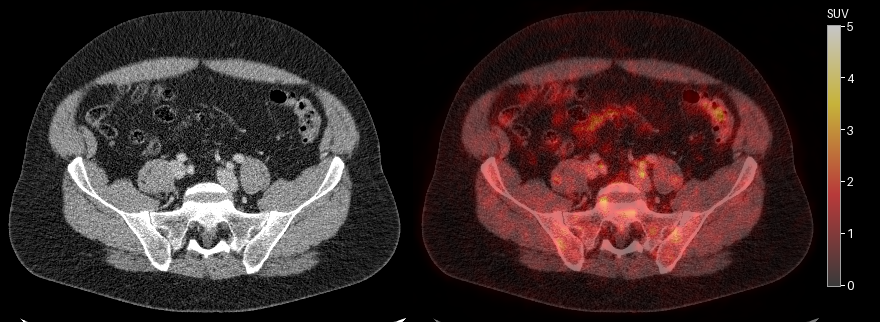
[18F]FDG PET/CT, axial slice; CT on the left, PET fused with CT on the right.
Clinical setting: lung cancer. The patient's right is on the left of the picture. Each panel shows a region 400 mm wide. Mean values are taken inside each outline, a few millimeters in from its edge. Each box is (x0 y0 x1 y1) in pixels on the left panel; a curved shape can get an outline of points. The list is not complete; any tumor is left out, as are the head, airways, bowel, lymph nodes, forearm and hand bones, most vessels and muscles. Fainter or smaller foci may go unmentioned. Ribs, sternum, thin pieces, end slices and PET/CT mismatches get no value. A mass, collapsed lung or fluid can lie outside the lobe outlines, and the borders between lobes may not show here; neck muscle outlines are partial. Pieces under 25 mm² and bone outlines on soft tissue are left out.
Pelvic level.
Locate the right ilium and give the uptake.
Outline 77,156 82,159 91,186 103,198 126,212 147,210 151,225 170,246 170,263 165,271 152,265 145,247 122,215 75,183 68,166; SUVmean 1.7.
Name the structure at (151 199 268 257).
Sacrum, SUVmean 1.6.
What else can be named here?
Left ilium: outline 335,156 344,164 336,185 300,209 271,247 262,265 256,271 246,271 243,263 246,246 266,225 268,213 271,210 287,212 310,198 328,175; SUVmean 1.6
Right iliac artery: (177 153 185 162)
Left iliac artery: (234 153 244 162)
Right deep back muscles: (174 252 202 275); SUVmean 0.7
Left gluteus medius: (275 178 350 255); SUVmean 0.9
Left deep back muscles: (211 253 239 277); SUVmean 0.8
Left iliopsoas: (240 156 330 208); SUVmean 1.0
Right gluteus maximus: (103 250 147 271); SUVmean 0.7
Left gluteus maximus: (268 255 316 274); SUVmean 0.6
Right gluteus medius: (63 183 139 251); SUVmean 0.9
Right iliac vein: (171 161 185 178)
Left iliac vein: (217 169 239 191); SUVmean 1.7
Vertebra: (186 183 224 194)
Right iliopsoas: (88 161 173 209); SUVmean 1.1